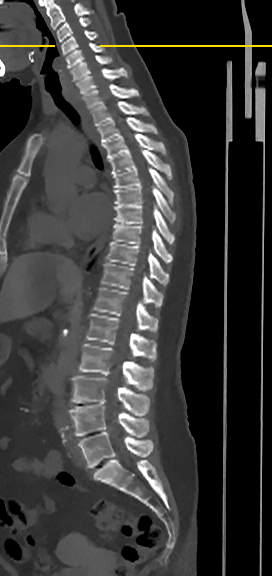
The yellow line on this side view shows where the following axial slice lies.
The slice is at C4.
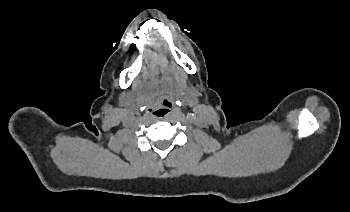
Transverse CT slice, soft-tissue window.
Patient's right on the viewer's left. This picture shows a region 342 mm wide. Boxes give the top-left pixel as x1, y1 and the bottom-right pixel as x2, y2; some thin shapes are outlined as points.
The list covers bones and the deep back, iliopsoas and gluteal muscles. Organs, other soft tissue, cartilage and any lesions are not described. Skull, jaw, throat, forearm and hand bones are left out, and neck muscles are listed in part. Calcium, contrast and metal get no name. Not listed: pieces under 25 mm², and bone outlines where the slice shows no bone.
Anatomy:
C4: x1=136 y1=122 x2=184 y2=140 and x1=139 y1=144 x2=149 y2=149
Part of C5: x1=139 y1=133 x2=186 y2=160
Left scapula: x1=295 y1=106 x2=319 y2=145
Left paraspinal muscles (part): x1=173 y1=156 x2=184 y2=166